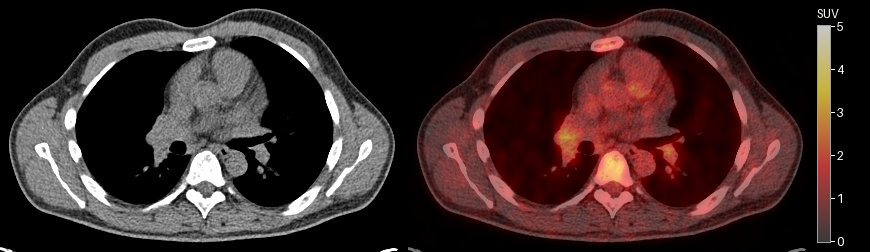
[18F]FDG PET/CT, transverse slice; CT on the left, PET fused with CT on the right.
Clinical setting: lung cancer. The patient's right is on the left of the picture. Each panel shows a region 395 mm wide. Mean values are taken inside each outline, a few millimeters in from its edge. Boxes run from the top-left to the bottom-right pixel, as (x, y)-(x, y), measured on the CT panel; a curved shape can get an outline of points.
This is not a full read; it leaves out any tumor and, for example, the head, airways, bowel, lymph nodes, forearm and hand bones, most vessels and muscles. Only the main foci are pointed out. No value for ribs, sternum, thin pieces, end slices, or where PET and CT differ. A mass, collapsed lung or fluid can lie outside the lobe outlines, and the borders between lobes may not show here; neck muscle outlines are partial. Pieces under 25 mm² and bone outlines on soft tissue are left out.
Chest.
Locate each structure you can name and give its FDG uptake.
Lower lobe of the left lung (234, 151)-(327, 206): mean SUV 0.7. Lower lobe of the right lung, (81, 147)-(188, 203), mean SUV 0.7. Middle lobe of the right lung, (77, 90)-(162, 144), mean SUV 0.5. The upper lobe of the left lung is at (232, 37)-(331, 153), mean SUV 0.5. Upper lobe of the right lung, (94, 51)-(190, 103) and (80, 144)-(150, 150), mean SUV 0.4. Right atrium (171, 73)-(190, 100): mean SUV 0.9. Aorta, (189, 82)-(217, 107) and (226, 153)-(246, 177), mean SUV 1.6. Right ventricular outflow tract where it becomes the main pulmonary artery, (204, 51)-(251, 96), mean SUV 1.4. The pulmonary artery is at (161, 131)-(183, 143) and (260, 151)-(268, 160). Left paraspinal muscles (211, 204)-(250, 227): mean SUV 0.8. The right paraspinal muscles are at (161, 202)-(199, 227), mean SUV 0.7. Left scapula: outline (368, 140) (371, 143) (369, 153) (357, 162) (345, 174) (339, 185) (327, 195) (328, 190) (344, 169) (356, 161) (361, 145). Right scapula at outline (40, 143) (48, 146) (60, 178) (84, 203) (83, 207) (62, 185) (50, 162) (38, 154) (35, 146). Sternum: (183, 36)-(215, 51). The vertebrae (parts of two levels) are at (187, 151)-(222, 186) and (189, 190)-(199, 193) and (186, 193)-(223, 217), mean SUV 2.6. Right ribs at (83, 64)-(113, 95) and (66, 110)-(76, 129) and (69, 142)-(80, 161) and (83, 176)-(109, 204) and (151, 184)-(184, 207). Left ribs: (281, 45)-(308, 69) and (326, 91)-(337, 123) and (326, 141)-(340, 169) and (283, 190)-(317, 213).